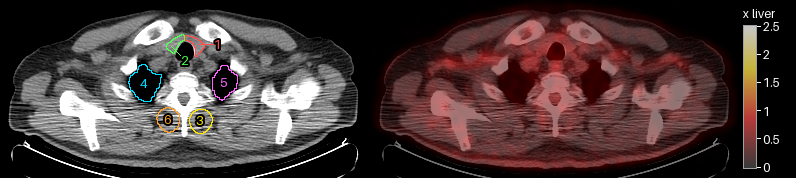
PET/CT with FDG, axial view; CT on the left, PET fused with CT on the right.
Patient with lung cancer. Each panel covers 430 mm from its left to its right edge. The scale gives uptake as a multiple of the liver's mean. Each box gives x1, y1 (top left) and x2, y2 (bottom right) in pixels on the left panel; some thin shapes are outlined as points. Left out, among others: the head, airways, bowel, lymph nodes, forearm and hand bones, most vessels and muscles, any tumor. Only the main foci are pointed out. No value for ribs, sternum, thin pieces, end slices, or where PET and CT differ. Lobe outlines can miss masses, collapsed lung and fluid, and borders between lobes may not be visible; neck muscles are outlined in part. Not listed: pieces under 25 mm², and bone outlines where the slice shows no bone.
The slice passes through the thoracic inlet.
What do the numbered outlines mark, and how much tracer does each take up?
1: left lobe of the thyroid
2: right lobe of the thyroid
3: left paraspinal muscles, about 0.4 x liver
4: upper lobe of the right lung
5: upper lobe of the left lung
6: right paraspinal muscles, about 0.5 x liver
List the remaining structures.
Left clavicle: x1=197 y1=23 x2=231 y2=44; about 0.3 x liver
Right clavicle: x1=133 y1=21 x2=171 y2=45; about 0.5 x liver
Left humerus: x1=295 y1=77 x2=320 y2=104
Left scapula: x1=261 y1=84 x2=309 y2=142; about 0.3 x liver
Right scapula: x1=59 y1=91 x2=114 y2=149; about 0.4 x liver
Vertebrae (parts of two levels): x1=170 y1=73 x2=197 y2=87 and outline 174,89 193,89 208,101 206,105 196,106 187,113 184,136 181,113 173,106 161,104 159,101
Right ribs: x1=122 y1=57 x2=136 y2=74 and x1=114 y1=84 x2=131 y2=100
Left ribs: x1=230 y1=59 x2=244 y2=74 and x1=200 y1=86 x2=249 y2=101